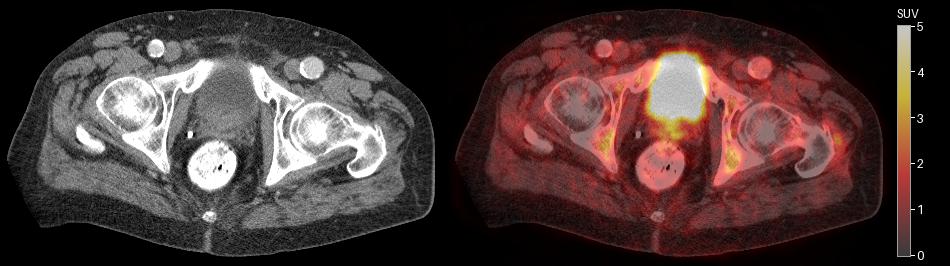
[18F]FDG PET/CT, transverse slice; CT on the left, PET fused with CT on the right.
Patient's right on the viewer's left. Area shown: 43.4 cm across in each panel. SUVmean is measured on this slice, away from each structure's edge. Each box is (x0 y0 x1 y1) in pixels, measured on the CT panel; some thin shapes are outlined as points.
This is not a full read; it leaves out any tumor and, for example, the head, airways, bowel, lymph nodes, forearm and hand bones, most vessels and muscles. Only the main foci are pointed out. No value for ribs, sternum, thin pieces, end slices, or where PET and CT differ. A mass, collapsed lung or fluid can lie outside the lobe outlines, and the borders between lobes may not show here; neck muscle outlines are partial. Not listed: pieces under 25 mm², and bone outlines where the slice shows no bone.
Pelvis.
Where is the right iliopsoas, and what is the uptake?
At (115 46 147 68); SUVmean 0.9.
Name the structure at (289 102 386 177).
Left femur, SUVmean 0.8.
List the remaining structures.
Coccyx or lowest sacrum: (203 211 214 221)
Right gluteus medius: (51 96 80 144); SUVmean 1.1
Right femoral vein: (165 43 181 61); SUVmean 1.2
Left hip bone around the acetabulum: outline 249,63 261,65 277,85 301,97 301,104 293,110 289,108 285,114 282,133 314,159 313,164 292,170 268,185 266,179 274,153 275,109 255,93 245,72 245,65; SUVmean 2.0
Right femur: (96 76 157 134) and (76 125 103 151); SUVmean 0.7
Left gluteus maximus: (234 171 399 229); SUVmean 0.7
Left femoral artery: (300 57 324 78); SUVmean 1.7
Right gluteus maximus: (41 149 181 218); SUVmean 0.7
Left femoral vein: (285 60 299 79); SUVmean 1.2
Urinary bladder: (196 68 258 125) and (229 55 234 61); peak above SUV 5, the top of the scale
Right hip bone around the acetabulum: outline 202,59 216,60 221,65 196,90 182,92 174,99 165,136 168,169 163,172 144,152 126,142 123,134 157,123 163,116 163,100 154,88 152,90 151,80 187,71; SUVmean 1.8
Right femoral artery: (148 40 164 56)
Left iliopsoas: (311 73 353 110); SUVmean 1.1
On PET there is increased uptake at (201 53 257 121), in or next to the urinary bladder (peak above SUV 5, the top of the scale).